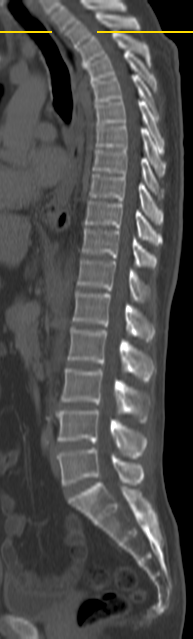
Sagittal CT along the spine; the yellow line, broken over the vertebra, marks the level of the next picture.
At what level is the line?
The slice is at T2.
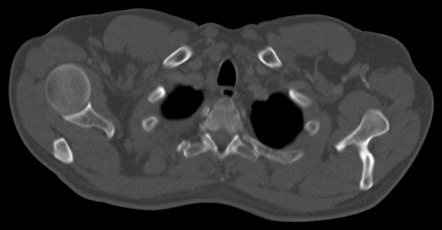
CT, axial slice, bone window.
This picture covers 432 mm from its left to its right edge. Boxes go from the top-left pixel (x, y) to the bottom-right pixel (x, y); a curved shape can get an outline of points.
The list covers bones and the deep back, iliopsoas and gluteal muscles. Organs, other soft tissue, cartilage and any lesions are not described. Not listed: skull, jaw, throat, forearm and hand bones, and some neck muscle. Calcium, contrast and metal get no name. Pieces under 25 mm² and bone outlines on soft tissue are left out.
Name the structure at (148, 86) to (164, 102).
Right 1st rib.
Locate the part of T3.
At (222, 136) to (258, 161) and (183, 134) to (216, 156).
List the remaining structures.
Left clavicle: (257, 46) to (280, 66)
Right 2nd rib: (142, 117) to (158, 130) and (203, 107) to (208, 115)
T2 vertebra: (203, 105) to (241, 132)
Right 3rd rib: (175, 141) to (189, 151)
Right humerus: (45, 64) to (90, 116)
Right clavicle: (164, 45) to (193, 66)
Left 1st rib: (290, 89) to (310, 107)
Right scapula: outline (89, 100) (99, 115) (112, 120) (114, 132) (106, 140) (107, 135) (102, 129) (81, 127) (63, 117) (77, 111) and (53, 138) to (73, 163)
Left 3rd rib: outline (243, 130) (266, 148) (274, 151) (299, 151) (302, 155) (292, 162) (268, 158) (243, 139)
Right deep back muscles: (182, 153) to (215, 178)
Left 2nd rib: (305, 120) to (318, 135)
Left scapula: outline (370, 109) (379, 110) (388, 120) (389, 128) (368, 144) (374, 158) (372, 184) (363, 190) (359, 188) (362, 164) (357, 152) (353, 148) (338, 152) (336, 144) (360, 123)
Left deep back muscles: (226, 156) to (259, 181)